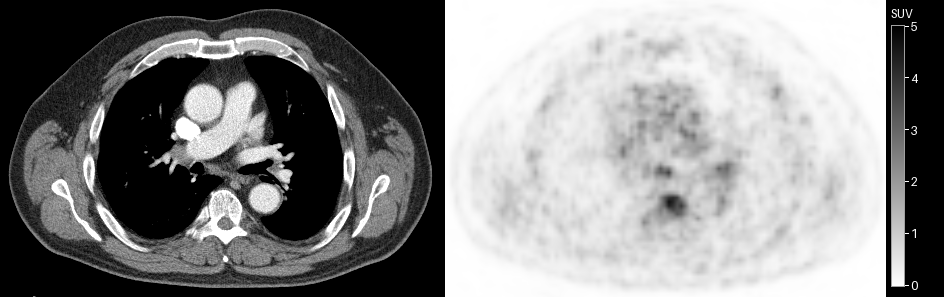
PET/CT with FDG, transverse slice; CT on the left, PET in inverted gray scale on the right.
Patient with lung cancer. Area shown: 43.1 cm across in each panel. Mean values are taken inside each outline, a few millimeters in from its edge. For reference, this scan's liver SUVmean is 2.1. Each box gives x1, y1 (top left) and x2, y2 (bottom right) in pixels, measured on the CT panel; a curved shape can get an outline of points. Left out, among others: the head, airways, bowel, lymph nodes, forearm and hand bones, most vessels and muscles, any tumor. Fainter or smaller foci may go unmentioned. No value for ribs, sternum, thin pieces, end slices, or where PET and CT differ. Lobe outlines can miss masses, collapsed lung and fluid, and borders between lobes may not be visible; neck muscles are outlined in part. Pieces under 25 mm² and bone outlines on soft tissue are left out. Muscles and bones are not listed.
Chest.
Outlined structures:
Left lower lobe: x1=262 y1=174 x2=336 y2=240; SUVmean 0.6, well below the liver
Right lower lobe: x1=116 y1=175 x2=216 y2=239; SUVmean 0.6, well below the liver
Left upper lobe: x1=245 y1=57 x2=343 y2=193; SUVmean 0.5, well below the liver
Right upper lobe: x1=97 y1=58 x2=207 y2=211; SUVmean 0.5, well below the liver
Aorta: x1=185 y1=84 x2=223 y2=122 and x1=248 y1=183 x2=279 y2=213; SUVmean 1.4, below the liver
Pulmonary artery: x1=185 y1=83 x2=253 y2=157 and x1=282 y1=172 x2=289 y2=177; SUVmean 1.4, below the liver
A focus of increased uptake lies in the spine, at x1=222 y1=197 x2=229 y2=206; peak SUV 4.6 in this picture. Focal uptake in the chest, near the midline, at x1=213 y1=167 x2=225 y2=175: peak SUV 3.7 in this picture.